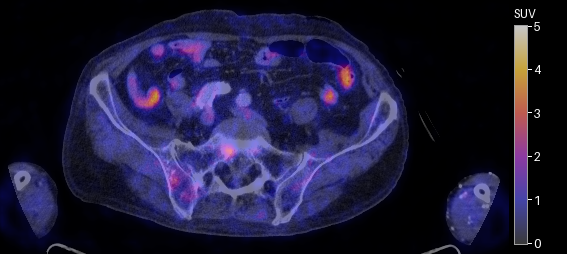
18F-FDG PET/CT, axial view; fused image.
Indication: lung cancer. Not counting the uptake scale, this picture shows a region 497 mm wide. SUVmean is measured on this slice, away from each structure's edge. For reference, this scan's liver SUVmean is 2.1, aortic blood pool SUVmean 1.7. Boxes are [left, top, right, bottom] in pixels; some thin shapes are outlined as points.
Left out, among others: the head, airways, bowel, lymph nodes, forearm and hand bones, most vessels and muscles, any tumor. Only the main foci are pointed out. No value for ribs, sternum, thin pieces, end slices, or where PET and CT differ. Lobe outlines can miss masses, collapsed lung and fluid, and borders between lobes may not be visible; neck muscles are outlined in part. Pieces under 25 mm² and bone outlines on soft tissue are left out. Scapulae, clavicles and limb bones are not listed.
The slice passes through the pelvis.
Outlined structures:
- Left iliac artery: [237, 93, 250, 106]
- Right iliac artery: [194, 82, 228, 110]; SUVmean about 1.1, below the liver
- Left iliac vein: [232, 107, 263, 124]
- Right iliac vein: [200, 111, 213, 126]
- Left deep back muscles: [240, 198, 270, 221]; SUVmean about 0.8
- Right deep back muscles: [198, 195, 228, 218]; SUVmean about 0.5
- Left gluteus maximus: [301, 185, 340, 215]; SUVmean about 0.6
- Right gluteus maximus: [124, 174, 166, 209]; SUVmean about 0.7
- Left gluteus medius: outline 389,127 394,127 393,141 371,166 351,177 312,189 312,181 326,165 367,147; SUVmean about 0.7
- Right gluteus medius: outline 89,104 99,110 112,130 159,164 162,181 147,177 125,164 106,160 97,153 86,130; SUVmean about 0.7
- Left iliacus: outline 371,101 374,102 373,113 362,138 327,152 315,153 311,149 324,131 350,133 357,124 361,108; SUVmean about 0.7
- Left psoas: [289, 99, 316, 123]; SUVmean about 0.7
- Right iliacus: outline 117,99 140,121 171,130 171,137 157,143 138,132 121,117; SUVmean about 0.6
- Right psoas: [166, 90, 193, 118]; SUVmean about 0.8
- Left hip bone: outline 383,90 396,102 396,118 373,140 321,164 303,190 302,200 290,220 272,224 277,215 275,190 297,169 304,153 314,158 328,158 356,144 368,130; SUVmean about 0.8
- Right hip bone: outline 103,70 108,74 111,97 120,120 154,147 173,142 171,150 177,164 190,174 196,185 196,203 188,220 174,209 166,176 155,154 118,129 91,92 92,78; SUVmean about 1.1
- Sacrum: [172, 131, 302, 201]; SUVmean about 0.9